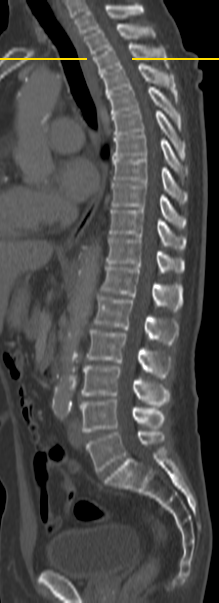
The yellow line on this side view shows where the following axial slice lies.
The line crosses the T3 vertebral body.
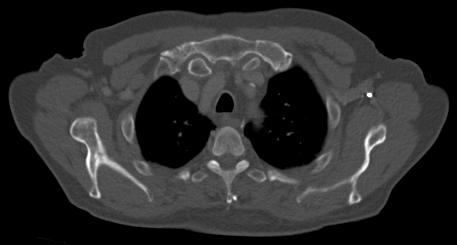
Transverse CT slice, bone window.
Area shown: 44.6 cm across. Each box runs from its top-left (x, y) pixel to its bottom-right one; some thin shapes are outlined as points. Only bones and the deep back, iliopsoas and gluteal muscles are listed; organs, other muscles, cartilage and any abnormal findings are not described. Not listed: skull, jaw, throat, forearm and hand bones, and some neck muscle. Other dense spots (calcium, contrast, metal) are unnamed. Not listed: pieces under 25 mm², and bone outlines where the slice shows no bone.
Labeled structures:
T3 vertebra: (212, 127) to (243, 155) and outline (209, 162) (223, 170) (232, 170) (248, 162) (248, 166) (232, 178) (229, 192) (234, 197) (231, 201) (227, 201) (227, 186) (223, 176) (212, 171) (207, 166)
Part of T4: (247, 169) to (265, 181) and (192, 172) to (206, 180) and (236, 161) to (246, 165) and (210, 161) to (219, 165)
Left 1st rib: (270, 42) to (291, 71)
Left 2nd rib: (327, 98) to (339, 128)
Left 3rd rib: (312, 152) to (331, 172)
Left 4th rib: (266, 170) to (296, 183)
Right 1st rib: (153, 47) to (180, 78)
Right 2nd rib: (121, 115) to (134, 141)
Right 3rd rib: (133, 161) to (151, 175)
Right 4th rib: (178, 170) to (190, 179)
Sternum: (195, 34) to (256, 64)
Left clavicle: (243, 56) to (260, 70)
Right clavicle: (187, 56) to (211, 76)
Left scapula: outline (376, 123) (385, 126) (386, 137) (371, 150) (369, 164) (357, 181) (356, 188) (361, 196) (358, 202) (347, 203) (350, 192) (347, 184) (325, 192) (310, 192) (298, 199) (308, 186) (331, 186) (350, 176) (363, 159) (364, 137)
Right scapula: outline (83, 116) (96, 121) (98, 133) (111, 158) (135, 177) (148, 195) (126, 177) (104, 166) (97, 172) (100, 198) (90, 195) (91, 180) (85, 167) (87, 149) (71, 136) (69, 130) (73, 120)
Left deep back muscles: (235, 176) to (268, 201)
Right deep back muscles: (187, 175) to (223, 200)